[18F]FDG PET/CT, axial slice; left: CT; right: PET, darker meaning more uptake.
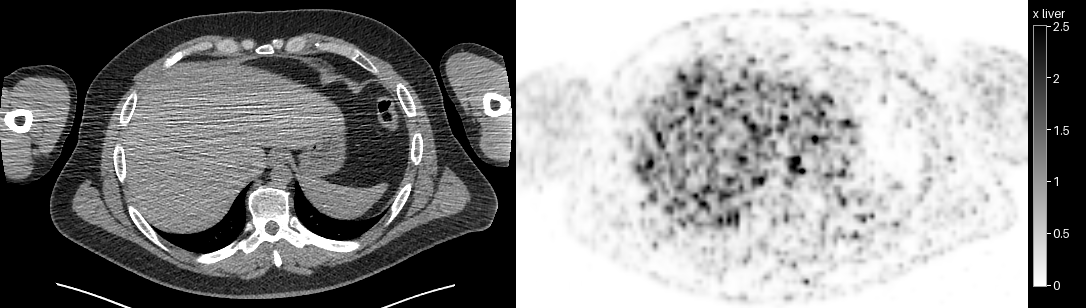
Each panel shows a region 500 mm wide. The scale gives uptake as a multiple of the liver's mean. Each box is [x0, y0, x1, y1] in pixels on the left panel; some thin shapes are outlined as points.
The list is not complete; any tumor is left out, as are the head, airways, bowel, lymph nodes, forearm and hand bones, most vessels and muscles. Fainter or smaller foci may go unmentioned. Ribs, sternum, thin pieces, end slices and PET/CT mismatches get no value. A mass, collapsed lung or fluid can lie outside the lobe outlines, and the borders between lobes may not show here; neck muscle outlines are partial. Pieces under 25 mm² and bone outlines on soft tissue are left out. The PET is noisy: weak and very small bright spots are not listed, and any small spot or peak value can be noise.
Lower chest and upper abdomen.
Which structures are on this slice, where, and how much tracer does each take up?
[{"structure": "liver", "location": "[126, 62, 340, 232]", "uptake": "mean uptake on this slice 1.1 times the whole liver's mean"}, {"structure": "lower lobe of the left lung", "location": "outline 296,182 307,200 327,216 367,219 384,213 374,226 355,238 325,238 299,220 295,207", "uptake": "about 0.4 x liver"}, {"structure": "lower lobe of the right lung", "location": "outline 244,188 243,227 231,243 220,249 192,252 170,243 156,232 189,234 206,230 226,215", "uptake": "about 0.3 x liver"}, {"structure": "spleen", "location": "[302, 176, 386, 216]", "uptake": "about 0.6 x liver"}, {"structure": "stomach with its contents", "location": "[301, 119, 344, 177]", "uptake": "about 0.6 x liver; in or next to it: peak above the display maximum of 2.5 x liver"}, {"structure": "aorta", "location": "[270, 164, 292, 186]"}, {"structure": "IVC", "location": "[242, 165, 254, 173]"}, {"structure": "left paraspinal muscles", "location": "[280, 243, 325, 267]", "uptake": "about 0.4 x liver"}, {"structure": "right paraspinal muscles", "location": "[226, 245, 271, 272]", "uptake": "about 0.3 x liver"}, {"structure": "left humerus", "location": "[483, 92, 509, 116]", "uptake": "about 0.2 x liver"}, {"structure": "right humerus", "location": "[4, 109, 32, 132]", "uptake": "about 0.3 x liver"}, {"structure": "sternum", "location": "[256, 45, 272, 53]"}, {"structure": "vertebrae (parts of two levels)", "location": "[243, 188, 303, 252] and [274, 251, 280, 265]", "uptake": "about 0.5 x liver"}, {"structure": "right ribs", "location": "[120, 94, 136, 122] and [114, 146, 125, 181] and outline 131,206 150,226 157,241 166,250 152,241 135,224 129,212 and outline 241,240 243,240 240,247 225,258 213,262 203,262 198,259 232,243 235,245"}, {"structure": "left ribs", "location": "[354, 54, 376, 71] and [397, 85, 414, 116] and [411, 134, 422, 164] and [388, 185, 410, 222] and outline 290,218 294,218 316,236 357,245 343,252 307,242 290,225"}]